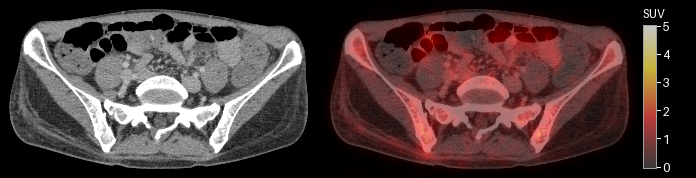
[18F]FDG PET/CT, transverse slice; CT on the left, PET fused with CT on the right.
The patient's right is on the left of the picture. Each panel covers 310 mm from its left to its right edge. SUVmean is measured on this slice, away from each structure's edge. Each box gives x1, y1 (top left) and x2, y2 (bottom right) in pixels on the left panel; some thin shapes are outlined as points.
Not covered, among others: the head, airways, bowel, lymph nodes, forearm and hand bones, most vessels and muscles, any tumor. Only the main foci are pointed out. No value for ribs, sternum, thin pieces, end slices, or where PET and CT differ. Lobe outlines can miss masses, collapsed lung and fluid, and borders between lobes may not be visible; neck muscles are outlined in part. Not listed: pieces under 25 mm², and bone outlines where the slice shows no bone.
The slice passes through the pelvis.
The left iliac vein is at x1=182 y1=76 x2=201 y2=92, SUVmean 0.9. Right iliac vein: x1=123 y1=70 x2=135 y2=81. The left deep back muscles are at x1=163 y1=132 x2=208 y2=157, SUVmean 0.6. Right deep back muscles x1=116 y1=128 x2=155 y2=155: SUVmean 0.6. Left gluteus medius, outline 286,70 292,70 292,75 284,86 238,131 232,132 232,124 246,102, SUVmean 0.7. The right gluteus medius is at outline 31,61 56,76 78,99 90,119 90,132 52,97 32,69, SUVmean 0.6. The left psoas is at x1=200 y1=61 x2=227 y2=89, SUVmean 0.6. Left iliacus at x1=223 y1=81 x2=256 y2=100. The right psoas is at x1=96 y1=56 x2=124 y2=89, SUVmean 0.7. The right iliacus is at x1=66 y1=73 x2=104 y2=97. The left ilium is at outline 291,41 298,44 299,63 263,84 241,105 228,128 227,140 219,151 214,151 209,138 222,118 226,102 244,95 272,72 282,58 286,44, SUVmean 1.5. Right ilium outline 34,28 41,33 45,51 56,69 75,87 98,99 105,123 115,138 107,152 103,151 96,137 82,101 58,75 26,54 23,44: SUVmean 1.6. Sacrum, outline 106,99 129,107 138,107 142,101 149,104 181,102 181,106 188,110 216,104 219,111 202,126 196,126 193,121 186,126 179,121 156,138 159,130 176,123 178,111 143,111 148,126 142,121 120,123 106,111, SUVmean 1.3. Vertebra at x1=136 y1=76 x2=187 y2=97.